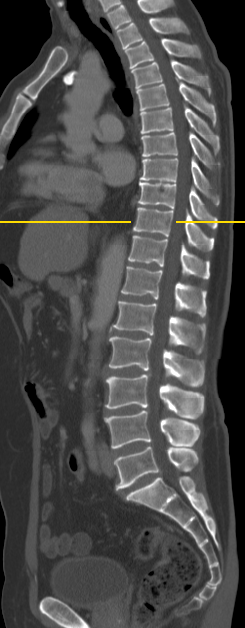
Sagittal CT along the spine; the yellow line, broken over the vertebra, marks the level of the next picture.
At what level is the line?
The slice is at T10.
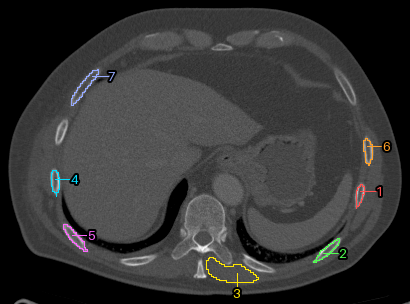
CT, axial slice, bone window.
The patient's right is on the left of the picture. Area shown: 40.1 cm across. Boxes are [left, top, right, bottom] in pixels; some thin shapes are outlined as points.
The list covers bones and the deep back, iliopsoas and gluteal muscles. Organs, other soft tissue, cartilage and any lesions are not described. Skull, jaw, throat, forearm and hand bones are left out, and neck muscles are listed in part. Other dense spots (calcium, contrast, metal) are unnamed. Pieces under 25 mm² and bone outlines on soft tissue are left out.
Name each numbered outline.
1: left 8th rib
2: left 9th rib
3: left deep back muscles
4: right 8th rib
5: right 9th rib
6: left 7th rib
7: right 6th rib
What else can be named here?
Part of T9: [194, 260, 205, 277]
T10 vertebra: [171, 195, 232, 263]
Left 6th rib: [336, 70, 355, 105]
Left 10th rib: [242, 254, 273, 271] and [222, 232, 226, 241]
Right 7th rib: [56, 120, 67, 145]
Right 10th rib: [122, 255, 156, 265] and [179, 228, 184, 238]
Sternum: [212, 43, 231, 50]
Right deep back muscles: [151, 255, 195, 276]